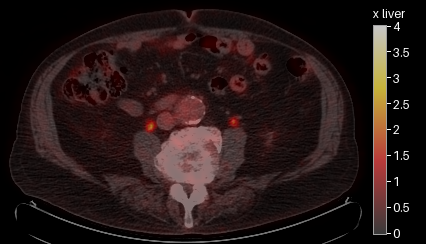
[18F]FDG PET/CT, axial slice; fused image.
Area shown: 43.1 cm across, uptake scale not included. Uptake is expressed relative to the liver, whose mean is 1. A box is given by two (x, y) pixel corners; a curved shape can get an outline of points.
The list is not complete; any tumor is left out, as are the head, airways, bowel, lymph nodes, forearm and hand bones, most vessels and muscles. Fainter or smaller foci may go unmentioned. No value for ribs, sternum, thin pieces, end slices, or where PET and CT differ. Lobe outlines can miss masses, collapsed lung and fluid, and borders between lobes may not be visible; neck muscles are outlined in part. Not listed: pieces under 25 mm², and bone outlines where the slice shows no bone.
The slice passes through the abdomen.
Structures:
- Aorta: (177, 96)-(204, 122); mean uptake 0.7 times the liver's
- Inferior vena cava: (156, 113)-(175, 130); mean uptake 0.7 times the liver's
- Left deep back muscles: (195, 189)-(248, 225); mean uptake 0.2 times the liver's
- Right deep back muscles: (125, 192)-(181, 223); mean uptake 0.2 times the liver's
- Left psoas: (221, 130)-(243, 178); mean uptake 0.2 times the liver's
- Right psoas: (135, 133)-(159, 178); mean uptake 0.2 times the liver's
- Vertebrae (parts of two levels): outline (191, 128) (200, 128) (206, 132) (205, 135) (194, 140) (183, 140) (164, 151) (173, 141) (172, 134) (183, 132) (180, 135) (182, 138) (187, 135) and outline (203, 152) (208, 154) (210, 169) (202, 178) (211, 179) (203, 183) (207, 198) (202, 200) (201, 193) (184, 176) (202, 169) (202, 163) (195, 166) (190, 162) (202, 159) and (167, 159)-(177, 175) and (171, 173)-(187, 180) and (203, 173)-(210, 179) and (169, 184)-(181, 197) and (176, 190)-(201, 227)